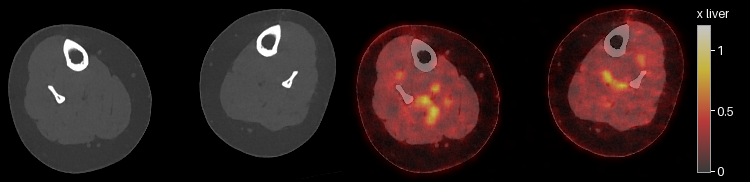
PET/CT with FDG, axial view (bone window); CT on the left, PET fused with CT on the right.
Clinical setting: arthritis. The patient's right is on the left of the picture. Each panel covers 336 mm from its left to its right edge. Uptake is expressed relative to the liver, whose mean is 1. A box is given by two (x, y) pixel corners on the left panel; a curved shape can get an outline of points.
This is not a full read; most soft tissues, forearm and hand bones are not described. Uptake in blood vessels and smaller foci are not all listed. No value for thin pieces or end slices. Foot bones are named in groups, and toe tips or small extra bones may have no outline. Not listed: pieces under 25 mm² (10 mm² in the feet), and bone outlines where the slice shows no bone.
Lower legs.
| Structure | Location | Uptake |
|---|---|---|
| left fibula | (282, 71)-(298, 88) | - |
| right fibula | (48, 85)-(64, 104) | - |
| left tibia | (256, 23)-(281, 57) | about 0.1 x liver |
| right tibia | (62, 39)-(89, 71) | about 0.1 x liver |